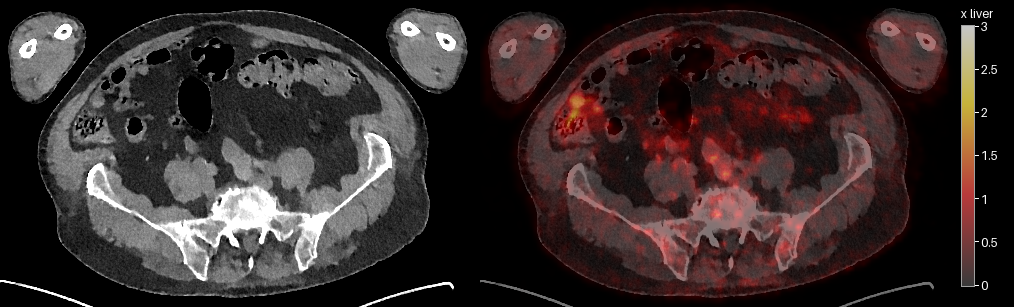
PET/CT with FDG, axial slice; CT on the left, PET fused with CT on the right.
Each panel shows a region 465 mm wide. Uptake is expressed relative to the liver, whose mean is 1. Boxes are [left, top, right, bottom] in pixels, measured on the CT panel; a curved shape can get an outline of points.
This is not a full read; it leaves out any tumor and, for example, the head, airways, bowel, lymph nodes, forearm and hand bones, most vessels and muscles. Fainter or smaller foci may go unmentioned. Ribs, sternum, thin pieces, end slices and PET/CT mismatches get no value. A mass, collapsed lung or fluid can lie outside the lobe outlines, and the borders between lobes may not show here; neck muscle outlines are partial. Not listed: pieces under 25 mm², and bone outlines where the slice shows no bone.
Pelvic level.
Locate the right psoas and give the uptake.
At [167, 162, 201, 199]; mean uptake 0.2 times the liver's.
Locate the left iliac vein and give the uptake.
Outline 230,157 249,165 256,173 270,177 272,186 262,187 241,178; mean uptake 0.8 times the liver's.
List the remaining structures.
Left deep back muscles: [258, 247, 292, 278]; mean uptake 0.3 times the liver's
Vertebra: [224, 187, 272, 201]
Left iliac artery: [224, 140, 250, 164] and [253, 160, 278, 176]; mean uptake 0.7 times the liver's
Right ilium: outline 97,162 103,163 110,187 125,205 162,224 180,220 190,238 209,257 206,279 194,275 184,263 181,248 163,230 88,193 88,171; mean uptake 0.4 times the liver's
Right gluteus medius: [88, 199, 180, 258]; mean uptake 0.2 times the liver's
Left gluteus medius: [321, 170, 392, 247]; mean uptake 0.2 times the liver's
Left iliacus: outline 359,142 367,151 366,173 361,182 337,201 320,209 311,206 311,197 316,191 334,187 344,174 355,169; mean uptake 0.2 times the liver's
Right iliac vein: [202, 170, 213, 193]
Right iliacus: outline 116,177 127,190 146,197 154,207 175,205 183,213 166,221 147,215 117,195 113,184; mean uptake 0.2 times the liver's
Sacrum: [184, 199, 309, 247]; mean uptake 0.4 times the liver's
Right gluteus maximus: [141, 257, 186, 279]; mean uptake 0.2 times the liver's
Left ilium: outline 367,131 386,140 390,167 327,217 315,247 317,256 306,269 299,270 294,248 310,217 346,199 367,173 368,148 364,138; mean uptake 0.4 times the liver's
Right iliac artery: [194, 157, 206, 170]
Left psoas: [276, 148, 312, 187]; mean uptake 0.1 times the liver's
Right deep back muscles: [211, 250, 244, 281]; mean uptake 0.3 times the liver's
Left gluteus maximus: [321, 244, 355, 261]